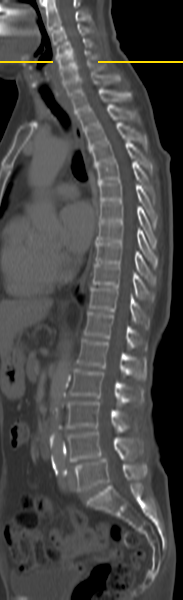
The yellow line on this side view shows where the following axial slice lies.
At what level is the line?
The line runs through the body of C5.
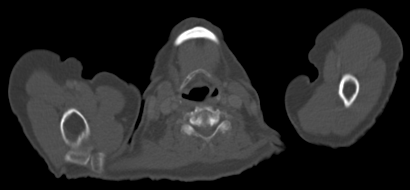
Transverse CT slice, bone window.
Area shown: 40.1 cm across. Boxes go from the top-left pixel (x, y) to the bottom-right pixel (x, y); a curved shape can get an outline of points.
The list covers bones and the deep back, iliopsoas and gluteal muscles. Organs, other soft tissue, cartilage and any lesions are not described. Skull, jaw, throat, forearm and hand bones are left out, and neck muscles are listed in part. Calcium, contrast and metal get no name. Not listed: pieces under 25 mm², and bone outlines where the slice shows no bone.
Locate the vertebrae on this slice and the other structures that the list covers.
[{"structure": "C5 vertebra", "location": "(185, 107) to (230, 124) and (185, 131) to (198, 135)"}, {"structure": "part of C6", "location": "(202, 121) to (230, 140) and (182, 125) to (193, 130)"}, {"structure": "right clavicle", "location": "(91, 153) to (105, 169)"}, {"structure": "left humerus", "location": "(338, 72) to (359, 107)"}, {"structure": "right humerus", "location": "(60, 107) to (90, 150)"}, {"structure": "right scapula", "location": "(65, 146) to (90, 164)"}, {"structure": "left deep back muscles (part)", "location": "(217, 144) to (227, 153)"}, {"structure": "right deep back muscles (part)", "location": "(180, 145) to (195, 155)"}]